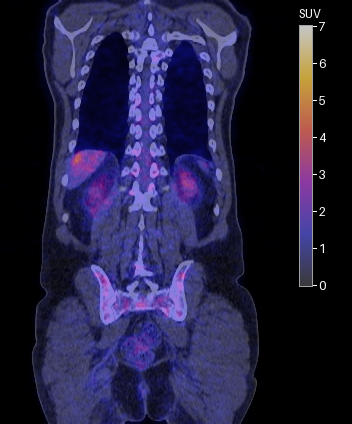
FDG PET/CT, coronal slice; fused image.
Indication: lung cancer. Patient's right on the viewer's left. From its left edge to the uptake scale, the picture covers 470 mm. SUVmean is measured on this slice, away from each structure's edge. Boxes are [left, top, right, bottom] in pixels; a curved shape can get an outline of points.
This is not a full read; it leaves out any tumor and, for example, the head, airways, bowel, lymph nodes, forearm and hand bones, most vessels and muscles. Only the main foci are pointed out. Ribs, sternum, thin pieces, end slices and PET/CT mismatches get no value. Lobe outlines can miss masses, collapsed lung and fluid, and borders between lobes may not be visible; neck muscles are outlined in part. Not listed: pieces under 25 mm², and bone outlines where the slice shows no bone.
The plane lies in the back part of the trunk.
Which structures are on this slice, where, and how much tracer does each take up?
| Structure | Location | Uptake |
|---|---|---|
| left kidney | [183, 180, 195, 190] | - |
| right kidney | [89, 188, 99, 196] | - |
| liver | [68, 150, 106, 188] | mean SUV 2.2 |
| lower lobe of the left lung | [163, 51, 209, 160] | mean SUV 0.7, well below the liver |
| lower lobe of the right lung | [76, 56, 127, 158] | mean SUV 0.6, well below the liver |
| upper lobe of the left lung | [181, 43, 190, 50] | - |
| upper lobe of the right lung | [91, 34, 125, 70] | mean SUV 0.5, well below the liver |
| spleen | [199, 161, 206, 170] | - |
| left paraspinal muscles | [144, 195, 182, 273] and [152, 9, 170, 38] | mean SUV 0.9 |
| right paraspinal muscles | [96, 203, 137, 282] and [127, 9, 147, 38] | mean SUV 0.9 |
| left gluteus maximus | [174, 293, 245, 423] | mean SUV 0.7 |
| right gluteus maximus | [45, 296, 108, 423] | mean SUV 0.7 |
| left gluteus medius | [185, 263, 206, 309] | mean SUV 0.8 |
| right gluteus medius | [76, 266, 98, 314] | mean SUV 0.7 |
| left iliac bone | [168, 261, 190, 320] | mean SUV 1.8 |
| right iliac bone | [91, 265, 114, 324] | mean SUV 2.0 |
| sacrum | [112, 280, 172, 318] | mean SUV 1.9 |
| left scapula | outline 199,23 205,24 212,32 222,38 234,32 232,44 224,46 219,53 219,68 217,67 217,41 214,37 208,37 | mean SUV 0.8 |
| right scapula | outline 54,19 58,19 59,22 62,24 66,32 76,32 77,30 82,28 88,21 90,21 85,31 81,31 80,33 77,33 75,37 72,39 72,44 73,45 73,76 71,76 70,72 72,56 73,55 73,47 71,44 70,39 64,33 62,33 61,31 59,31 57,29 56,24 54,23 | mean SUV 0.9 |
| vertebrae (parts of 16 levels) | [148, 13, 151, 20] and [148, 24, 153, 35] and [131, 32, 139, 40] and [162, 32, 167, 42] and [142, 39, 156, 50] and [135, 49, 146, 61] and [150, 51, 164, 63] and [136, 60, 142, 70] and [151, 62, 158, 72] and [136, 77, 139, 87] and [150, 77, 153, 87] and [135, 94, 139, 106] and [149, 94, 153, 102] and [135, 109, 139, 121] and [149, 109, 153, 119] and [135, 126, 141, 138] and [150, 126, 155, 138] and [133, 143, 139, 155] and [150, 143, 156, 155] and [131, 161, 137, 175] and [150, 163, 158, 177] and [129, 182, 155, 209] and [128, 206, 131, 211] and [154, 206, 155, 211] and [138, 216, 143, 228] and [138, 236, 141, 250] and [136, 253, 141, 265] and [135, 265, 151, 275] | mean SUV 1.5 |
| right ribs | [122, 32, 130, 38] and [91, 36, 101, 44] and [128, 45, 133, 52] and [86, 51, 94, 59] and [129, 58, 134, 68] and [81, 66, 88, 74] and [129, 73, 134, 83] and [77, 81, 84, 89] and [129, 88, 134, 98] and [75, 98, 80, 108] and [129, 105, 134, 117] and [73, 118, 78, 128] and [129, 124, 133, 134] and [69, 141, 75, 151] and [126, 146, 132, 155] and [122, 167, 128, 175] and [62, 174, 66, 185] and [63, 214, 67, 220] | - |
| left ribs | outline 173,32 179,32 183,36 188,36 189,38 191,36 198,36 202,39 203,44 197,40 192,40 191,38 170,38 170,34 and [165, 49, 171, 55] and [201, 53, 208, 61] and [161, 62, 166, 70] and [203, 69, 210, 78] and [156, 75, 162, 83] and [206, 84, 212, 95] and [155, 90, 161, 100] and [208, 101, 212, 110] and [156, 107, 160, 117] and [207, 118, 212, 128] and [157, 124, 161, 134] and [209, 139, 214, 149] and [158, 146, 164, 155] and [159, 167, 166, 173] and [215, 169, 220, 179] and [213, 204, 217, 213] | - |
Focal uptake in the lower chest or upper abdomen, right of the midline, at [75, 156, 78, 160]: SUV up to 4.1 here.